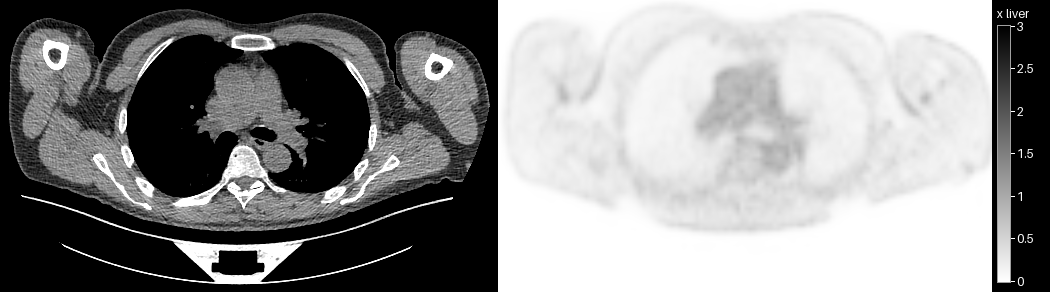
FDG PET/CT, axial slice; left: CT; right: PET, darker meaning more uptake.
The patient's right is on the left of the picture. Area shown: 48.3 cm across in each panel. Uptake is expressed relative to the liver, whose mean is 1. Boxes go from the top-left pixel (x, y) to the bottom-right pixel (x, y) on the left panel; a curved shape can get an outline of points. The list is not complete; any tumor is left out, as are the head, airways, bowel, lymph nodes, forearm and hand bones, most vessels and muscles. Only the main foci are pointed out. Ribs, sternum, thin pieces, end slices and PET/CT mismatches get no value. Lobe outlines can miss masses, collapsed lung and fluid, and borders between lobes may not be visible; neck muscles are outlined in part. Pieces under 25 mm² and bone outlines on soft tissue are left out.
Chest.
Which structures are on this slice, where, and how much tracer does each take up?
Outlined structures:
Left lower lobe: (270, 151) to (351, 193); mean uptake 0.3 times the liver's
Right lower lobe: (148, 143) to (233, 196); mean uptake 0.3 times the liver's
Left upper lobe: (264, 45) to (369, 170); mean uptake 0.2 times the liver's
Right upper lobe: (128, 37) to (240, 176); mean uptake 0.1 times the liver's
Aorta: (217, 70) to (253, 102) and (263, 143) to (291, 173); mean uptake 0.8 times the liver's
Pulmonary artery: outline (262, 67) (270, 67) (278, 78) (279, 111) (290, 128) (304, 138) (301, 147) (280, 139) (259, 114) (235, 130) (216, 126) (253, 93); mean uptake 0.8 times the liver's
Left deep back muscles: (250, 194) to (287, 216); mean uptake 0.4 times the liver's
Right deep back muscles: (208, 195) to (238, 214); mean uptake 0.4 times the liver's
Left humerus: (425, 53) to (452, 80); mean uptake 0.2 times the liver's
Right humerus: (42, 40) to (68, 69); mean uptake 0.2 times the liver's
Left scapula: outline (391, 156) (397, 158) (396, 166) (377, 174) (356, 199) (340, 202) (341, 199) (355, 196) (368, 178) (377, 172)
Right scapula: outline (96, 154) (103, 156) (115, 180) (127, 194) (136, 202) (147, 203) (150, 206) (149, 209) (132, 201) (119, 189) (95, 163) (94, 156)
Sternum: (232, 34) to (272, 50)
Vertebrae (parts of two levels): (226, 146) to (262, 176) and (251, 181) to (262, 188) and (228, 183) to (239, 188) and (230, 186) to (262, 207); mean uptake 0.5 times the liver's
Right ribs: (139, 38) to (173, 76) and (119, 109) to (125, 131) and (122, 146) to (132, 167) and outline (225, 172) (228, 177) (226, 184) (207, 202) (174, 205) (173, 203) (182, 198) (192, 197) (213, 188) (221, 181) and (136, 177) to (152, 196)
Left ribs: (345, 60) to (367, 94) and (370, 124) to (376, 148) and (354, 160) to (367, 179) and (262, 172) to (285, 192) and (322, 186) to (344, 202)